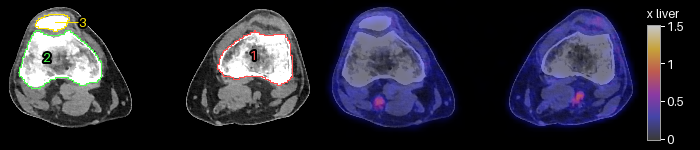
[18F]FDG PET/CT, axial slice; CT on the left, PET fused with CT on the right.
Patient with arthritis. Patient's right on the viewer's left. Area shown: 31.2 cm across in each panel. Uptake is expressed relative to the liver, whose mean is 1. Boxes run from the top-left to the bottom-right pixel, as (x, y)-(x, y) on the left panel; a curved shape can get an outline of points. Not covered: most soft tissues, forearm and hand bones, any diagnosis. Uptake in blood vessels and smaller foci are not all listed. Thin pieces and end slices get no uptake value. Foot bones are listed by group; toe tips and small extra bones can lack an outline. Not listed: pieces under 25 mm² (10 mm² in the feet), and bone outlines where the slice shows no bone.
At or near the knees.
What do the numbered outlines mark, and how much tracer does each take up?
1: left femur, mean uptake 0.1 times the liver's
2: right femur, mean uptake 0.1 times the liver's
3: right patella, mean uptake 0.2 times the liver's